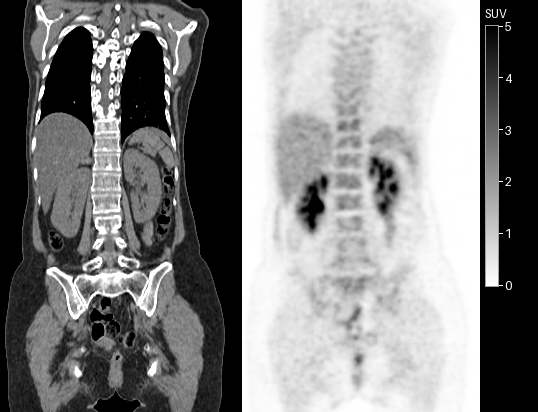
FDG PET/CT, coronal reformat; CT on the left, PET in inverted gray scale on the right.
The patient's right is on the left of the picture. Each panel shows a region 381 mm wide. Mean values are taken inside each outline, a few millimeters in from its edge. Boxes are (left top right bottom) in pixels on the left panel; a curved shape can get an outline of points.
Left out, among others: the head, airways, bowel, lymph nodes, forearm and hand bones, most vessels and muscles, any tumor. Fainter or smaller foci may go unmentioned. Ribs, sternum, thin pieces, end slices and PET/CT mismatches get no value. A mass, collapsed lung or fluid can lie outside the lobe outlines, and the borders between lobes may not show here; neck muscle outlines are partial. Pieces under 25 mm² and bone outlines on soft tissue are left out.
The plane lies in the back part of the trunk.
Structures:
- Right adrenal gland: (82 155 90 164)
- Left kidney: (123 148 161 222); SUVmean 3.0
- Right kidney: (51 167 89 237); SUVmean 3.7
- Liver: (37 114 90 212); SUVmean 1.8
- Left lower lobe: (121 47 169 141); SUVmean 0.6
- Right lower lobe: (40 49 92 132); SUVmean 0.5
- Left upper lobe: (133 34 159 50)
- Right upper lobe: (56 28 91 53); SUVmean 0.5
- Spleen: outline 138,129 155,131 156,136 163,142 163,147 169,148 172,154 172,166 167,166 159,152 153,147 145,145 138,138 133,138 133,133; SUVmean 1.9
- Stomach: (129 137 139 143)
- Portal and splenic vein: (148 150 154 154)
- Left deep back muscles: (118 6 135 38); SUVmean 0.7
- Right deep back muscles: (98 7 114 36); SUVmean 0.6
- Left gluteus maximus: (157 296 200 407); SUVmean 0.6
- Right gluteus maximus: (28 303 75 411); SUVmean 0.6
- Left gluteus medius: (157 273 175 312); SUVmean 0.6
- Right gluteus medius: (45 275 67 319); SUVmean 0.6
- Left psoas: outline 123,191 132,229 138,242 136,248 132,246 125,227 125,215 122,205; SUVmean 0.7
- Right psoas: (79 197 90 252); SUVmean 0.8
- Left ilium: (140 262 171 315); SUVmean 1.2
- Left ischium: (147 360 156 375)
- Left hip bone: (144 343 149 351)
- Right ilium: outline 48,268 56,268 71,277 71,284 84,307 84,310 75,319 68,312 67,298 63,288 53,276 47,274 46,270; SUVmean 1.2
- Right ischium: (74 365 80 377)
- Sacrum: (73 272 148 308); SUVmean 1.5
- Left scapula: outline 189,22 195,22 195,25 188,35 182,35 178,41 177,68 174,74 173,67 176,61 177,36 169,27 169,24 173,30 181,30; SUVmean 0.8
- Right scapula: outline 37,6 42,9 49,21 58,19 62,15 58,20 52,21 48,28 43,59 42,49 46,36 46,26 43,21 38,20; SUVmean 0.9
- Vertebrae (parts of 17 levels): (115 4 119 10) and (115 17 118 23) and (131 24 134 29) and (110 28 118 36) and (95 30 103 38) and (123 36 129 44) and (101 39 119 50) and (98 47 108 59) and (110 51 125 61) and (96 58 104 68) and (110 60 118 70) and (95 75 99 83) and (109 75 114 83) and (93 90 99 102) and (107 90 111 100) and (95 105 114 117) and (93 118 119 134) and (93 135 119 151) and (93 154 120 169) and (91 172 120 190) and (91 193 120 212) and (95 215 120 233) and (93 238 104 248) and (112 238 125 246) and (82 257 101 271) and (118 257 139 269) and (103 268 115 271); SUVmean 2.0
- Right ribs: (78 17 86 20) and (60 24 79 36) and (82 24 96 35) and (92 39 97 48) and (49 45 57 57) and (92 52 96 65) and (42 66 48 78) and (91 69 95 81) and (90 84 94 95) and (38 86 43 100) and (91 97 94 111) and (35 109 39 124) and (32 137 34 151) and (34 169 36 177) and (38 197 39 203)
- Left ribs: (143 22 158 29) and (131 34 140 40) and (156 37 165 48) and (125 49 129 55) and (162 58 168 68) and (120 58 125 68) and (116 71 121 81) and (164 75 169 85) and (114 84 119 95) and (164 90 168 104) and (115 99 118 108) and (164 109 169 124) and (171 135 175 149) and (175 167 177 177) and (173 197 175 203)
On PET there is increased uptake at (131 159 150 190), (138 197 145 211) and (147 184 154 192), in or next to the left kidney (highest among them: peak above SUV 5, the top of the scale). On PET there is increased uptake at (58 184 81 227) and (79 176 84 188), in or next to the right kidney (brightest of these: peak above SUV 5, the top of the scale).